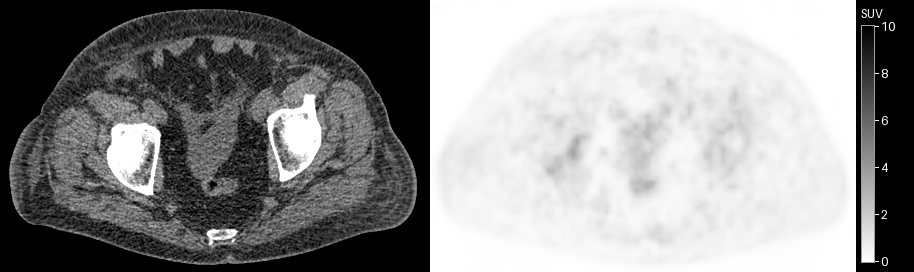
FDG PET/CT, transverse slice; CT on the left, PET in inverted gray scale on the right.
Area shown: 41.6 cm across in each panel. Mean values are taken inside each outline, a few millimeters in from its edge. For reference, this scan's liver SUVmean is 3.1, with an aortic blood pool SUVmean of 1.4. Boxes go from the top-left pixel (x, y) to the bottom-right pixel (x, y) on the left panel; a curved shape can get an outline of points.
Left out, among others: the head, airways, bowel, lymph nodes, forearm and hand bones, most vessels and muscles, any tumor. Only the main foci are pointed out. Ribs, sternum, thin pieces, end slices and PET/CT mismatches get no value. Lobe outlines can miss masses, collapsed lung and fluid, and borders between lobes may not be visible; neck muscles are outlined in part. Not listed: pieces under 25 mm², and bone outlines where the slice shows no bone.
Pelvis.
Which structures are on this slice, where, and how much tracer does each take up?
Left external iliac or femoral artery at (254, 88) to (273, 104). Right external iliac or femoral artery: (143, 99) to (155, 110). Left external iliac or femoral vein: (250, 103) to (264, 121). Right external iliac or femoral vein at (153, 106) to (167, 122). The left gluteus maximus is at outline (362, 163) (369, 163) (372, 168) (372, 185) (361, 199) (284, 238) (265, 241) (253, 238) (254, 231) (283, 206) (319, 183) (341, 176), SUVmean about 0.6. Right gluteus maximus, outline (60, 186) (79, 193) (113, 197) (135, 206) (154, 219) (190, 234) (195, 245) (183, 247) (139, 235) (113, 222) (76, 212) (57, 199), SUVmean about 0.5. Left gluteus medius, (331, 96) to (369, 170), SUVmean about 0.5. The right gluteus medius is at (48, 126) to (87, 187), SUVmean about 0.6. Left gluteus minimus (316, 96) to (341, 167): SUVmean about 0.8. Right gluteus minimus, (82, 128) to (116, 182), SUVmean about 0.6. Left iliopsoas (273, 72) to (322, 107): SUVmean about 0.9. The right iliopsoas is at (96, 96) to (150, 124), SUVmean about 0.9. The left ilium and acetabulum are at (266, 94) to (321, 181), SUVmean about 1.4. The right ilium and acetabulum are at (108, 123) to (159, 195), SUVmean about 1.6. Sacrum at (206, 229) to (236, 242).